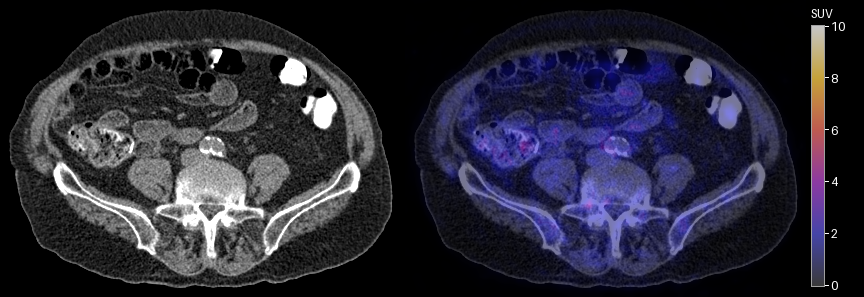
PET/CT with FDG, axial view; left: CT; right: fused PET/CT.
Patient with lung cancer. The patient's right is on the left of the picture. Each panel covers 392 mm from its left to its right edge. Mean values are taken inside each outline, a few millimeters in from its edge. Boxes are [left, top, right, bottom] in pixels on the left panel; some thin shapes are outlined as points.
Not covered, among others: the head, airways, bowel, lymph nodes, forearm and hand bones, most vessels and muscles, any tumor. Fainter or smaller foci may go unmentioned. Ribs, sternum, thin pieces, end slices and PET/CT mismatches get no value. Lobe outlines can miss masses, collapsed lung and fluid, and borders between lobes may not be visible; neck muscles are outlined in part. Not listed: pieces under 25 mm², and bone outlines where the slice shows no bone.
Lower abdomen, at the iliac crests.
Anatomy and uptake:
Left common iliac artery: [212, 139, 226, 157]
Right common iliac artery: [200, 138, 212, 152]
Left common iliac vein: [201, 156, 208, 160]
Right common iliac vein: [181, 152, 197, 164]
Left deep back muscles: [218, 235, 260, 272]; SUVmean 0.8
Right deep back muscles: [161, 227, 203, 272]; SUVmean 1.1
Left gluteus medius: [284, 195, 349, 241]; SUVmean 0.5
Right gluteus medius: outline 66,196 82,199 122,219 131,230 131,240 124,240 70,209 64,201; SUVmean 0.6
Left psoas: [250, 155, 285, 197]; SUVmean 1.1
Right psoas: [130, 159, 169, 195]; SUVmean 1.4
Left ilium: outline 350,161 359,168 356,189 298,215 280,236 277,248 266,254 263,233 270,218 284,208 325,190; SUVmean 1.2
Right ilium: outline 58,162 63,162 93,195 145,213 159,233 154,247 156,254 138,248 137,235 120,215 79,195 61,191 53,177 53,168; SUVmean 1.4
Vertebrae (parts of two levels): outline 184,179 206,181 223,190 242,190 243,203 247,207 260,208 262,217 244,218 237,223 220,218 212,242 216,254 209,257 204,222 200,218 184,223 157,212 160,205 175,201 178,184 and [190, 219, 197, 224]; SUVmean 1.9